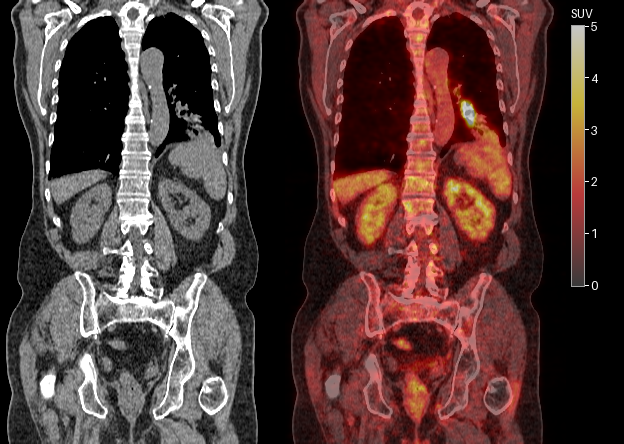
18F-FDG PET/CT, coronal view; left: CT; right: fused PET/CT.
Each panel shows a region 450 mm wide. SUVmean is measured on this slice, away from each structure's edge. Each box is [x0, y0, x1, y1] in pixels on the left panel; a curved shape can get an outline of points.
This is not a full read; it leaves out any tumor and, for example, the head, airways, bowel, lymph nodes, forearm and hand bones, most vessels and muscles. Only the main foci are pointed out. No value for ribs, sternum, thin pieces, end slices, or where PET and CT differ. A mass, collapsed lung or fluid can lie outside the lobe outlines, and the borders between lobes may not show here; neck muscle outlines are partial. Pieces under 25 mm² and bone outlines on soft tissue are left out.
The plane lies in the back part of the trunk.
Left kidney [158, 178, 210, 239]: SUVmean about 2.9. The right kidney is at [70, 184, 110, 243], SUVmean about 2.7. Liver [51, 170, 105, 203]: SUVmean about 2.5. Left lower lobe, outline 163,77 176,79 187,90 187,93 193,96 194,94 209,94 212,96 213,113 216,118 216,130 219,137 218,145 214,141 213,133 209,128 206,128 202,121 202,114 190,110 188,103 182,98 175,98 177,96 174,93 177,89 177,82 171,81 171,85 165,89 and outline 166,94 167,96 171,97 169,104 173,105 174,115 179,120 180,125 183,127 183,134 186,138 184,138 183,136 180,140 177,140 177,135 173,130 172,136 174,138 172,136 172,133 169,132 168,136 171,140 169,140 168,138 163,145 167,133 169,132 171,115 and [155, 146, 161, 156], SUVmean about 0.8. Right lower lobe, [49, 82, 128, 177], SUVmean about 0.6. Left upper lobe [142, 13, 211, 95]: SUVmean about 0.5. The right upper lobe is at [59, 17, 127, 98], SUVmean about 0.5. Spleen, [169, 139, 226, 199], SUVmean about 2.2. Aorta, [141, 49, 168, 145], SUVmean about 1.8. Right deep back muscles: [113, 0, 122, 3]. Right gluteus maximus [19, 337, 33, 381] and [43, 410, 56, 441]: SUVmean about 0.7. The left gluteus medius is at [197, 281, 238, 376], SUVmean about 0.8. The right gluteus medius is at [33, 275, 79, 351], SUVmean about 0.7. Left gluteus minimus, [191, 332, 208, 370], SUVmean about 0.8. Left psoas [151, 204, 174, 267]: SUVmean about 1.0. Left iliopsoas: [174, 285, 184, 297]. Right psoas, [102, 208, 116, 243], SUVmean about 1.0. Left ilium, acetabulum and ischium, outline 199,272 206,275 206,278 189,326 189,340 194,360 194,370 187,381 182,384 182,404 177,409 169,411 161,419 155,419 153,417 153,408 162,402 166,394 169,367 177,346 176,341 169,334 175,307 188,306 189,300 185,297 185,294 192,284 195,274, SUVmean about 1.0. Right hip bone [78, 352, 107, 419]: SUVmean about 0.9. The right ilium is at [75, 272, 97, 336], SUVmean about 1.4. The sacrum is at [94, 292, 174, 332], SUVmean about 1.5. The left clavicle is at [192, 0, 204, 6]. Right clavicle [67, 0, 80, 12]: SUVmean about 0.7. Left femur [199, 377, 226, 413]: SUVmean about 0.5. Right femur: [40, 375, 54, 398]. Left humerus: [236, 0, 241, 5]. Left scapula, outline 204,4 229,7 233,13 229,19 229,42 234,93 227,111 225,111 225,107 230,102 233,93 228,39 221,26 203,14 202,7, SUVmean about 0.9. Right scapula outline 64,7 69,7 70,9 70,20 63,25 60,25 55,33 47,39 42,54 41,89 39,94 39,102 45,111 45,113 42,113 38,104 37,92 40,80 40,62 43,47 45,44 46,24 44,17 49,11 59,11 and [32, 0, 42, 3]: SUVmean about 0.8. Vertebrae (parts of 17 levels) [120, 0, 158, 12] and [118, 11, 146, 31] and [123, 34, 140, 46] and [126, 47, 138, 59] and [129, 60, 136, 74] and [132, 75, 136, 87] and [130, 88, 139, 102] and [125, 105, 143, 119] and [122, 120, 146, 136] and [123, 139, 146, 153] and [121, 155, 149, 173] and [117, 176, 148, 196] and [117, 199, 147, 218] and [120, 219, 150, 233] and [104, 240, 132, 254] and [144, 244, 152, 252] and [120, 257, 133, 280] and [141, 259, 157, 274] and [104, 275, 128, 291] and [141, 277, 162, 297]: SUVmean about 2.2. Right ribs: outline 104,9 110,11 110,14 104,14 103,16 96,16 95,18 90,18 89,20 84,21 83,23 78,25 77,27 79,22 84,17 89,17 90,15 97,15 98,13 101,13 and [60, 39, 66, 50] and [55, 60, 59, 70] and [52, 79, 56, 87] and [52, 96, 56, 104] and [50, 112, 55, 125] and [48, 133, 53, 145] and [45, 161, 49, 173] and [45, 189, 49, 199] and [53, 217, 59, 226]. Left ribs at [146, 13, 152, 20] and [185, 15, 196, 23] and [202, 30, 208, 40] and [209, 47, 213, 55] and [212, 64, 216, 70] and [212, 81, 217, 89] and [214, 101, 219, 111] and [218, 124, 222, 134] and [223, 152, 226, 164] and [228, 193, 231, 203] and [216, 223, 222, 231].
Increased uptake in or close to the left kidney lies at [166, 185, 172, 190] and [192, 200, 196, 205]; highest among them: peak SUV 4.8 in this picture. Increased uptake in or close to the right kidney lies at [79, 215, 80, 218]; peak SUV 4.2 in this picture.
Focal uptake in the left lung field, in or next to the left lower lobe, at [176, 101, 189, 125]: peak over SUV 5, where the scale ends.